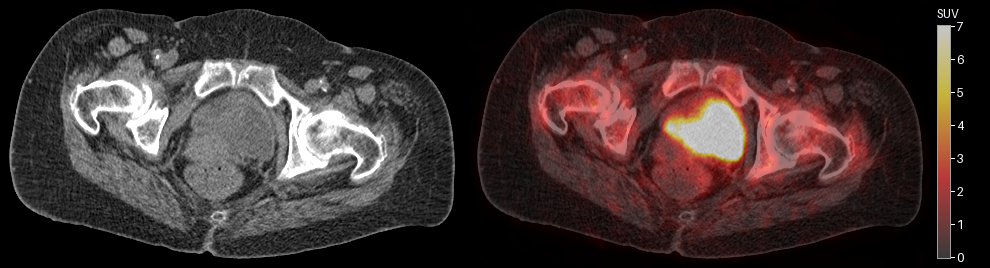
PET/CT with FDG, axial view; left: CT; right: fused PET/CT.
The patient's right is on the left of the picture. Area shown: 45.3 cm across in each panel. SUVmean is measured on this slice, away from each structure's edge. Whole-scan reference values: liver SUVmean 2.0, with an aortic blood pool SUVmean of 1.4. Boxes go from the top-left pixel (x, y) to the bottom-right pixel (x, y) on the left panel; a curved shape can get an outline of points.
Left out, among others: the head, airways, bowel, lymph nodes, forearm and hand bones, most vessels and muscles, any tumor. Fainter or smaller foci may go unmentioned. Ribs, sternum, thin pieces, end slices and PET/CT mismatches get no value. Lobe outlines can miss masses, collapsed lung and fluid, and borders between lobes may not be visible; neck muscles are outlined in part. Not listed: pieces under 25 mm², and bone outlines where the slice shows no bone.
Pelvic level.
Structures:
- Bladder: (192, 92) to (272, 140); peak above the display maximum of SUV 7
- Left femoral artery: (320, 80) to (328, 90)
- Right femoral artery: (154, 49) to (161, 58)
- Left femoral vein: (305, 79) to (318, 91)
- Right femoral vein: (162, 54) to (173, 65)
- Left gluteus maximus: (239, 177) to (388, 233); mean SUV 0.6
- Right gluteus maximus: outline (69, 131) (76, 131) (103, 156) (127, 160) (159, 180) (181, 209) (181, 227) (163, 224) (88, 178) (69, 156) (66, 145); mean SUV 0.6
- Left iliopsoas muscle: (332, 89) to (361, 118); mean SUV 1.1
- Right iliopsoas muscle: (118, 56) to (144, 75); mean SUV 1.0
- Left acetabulum, ischium and pubis: outline (248, 66) (273, 69) (274, 78) (282, 90) (307, 106) (310, 118) (302, 125) (302, 136) (317, 154) (327, 159) (324, 167) (312, 168) (291, 178) (277, 178) (288, 159) (291, 105) (285, 98) (278, 104) (266, 105) (253, 91) (240, 87) (237, 84) (239, 74); mean SUV 2.1
- Right acetabulum and ischium: (126, 106) to (167, 155); mean SUV 1.8
- Right pubis: (194, 62) to (234, 98); mean SUV 1.9
- Left femur: (300, 110) to (387, 179); mean SUV 1.4
- Right femur: (69, 78) to (151, 133); mean SUV 1.8
Increased uptake in or close to the bladder lies at (197, 99) to (277, 161); peak above the display maximum of SUV 7.